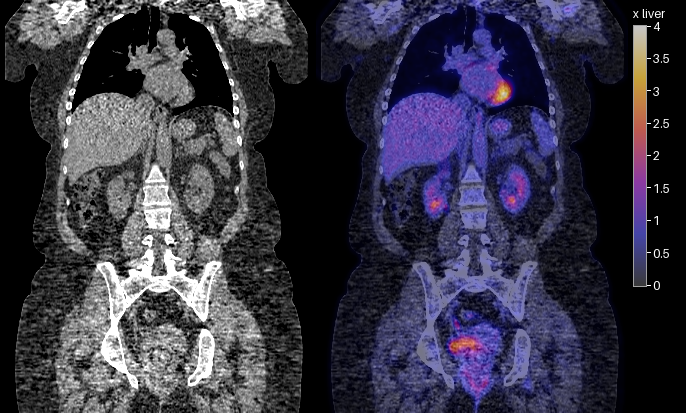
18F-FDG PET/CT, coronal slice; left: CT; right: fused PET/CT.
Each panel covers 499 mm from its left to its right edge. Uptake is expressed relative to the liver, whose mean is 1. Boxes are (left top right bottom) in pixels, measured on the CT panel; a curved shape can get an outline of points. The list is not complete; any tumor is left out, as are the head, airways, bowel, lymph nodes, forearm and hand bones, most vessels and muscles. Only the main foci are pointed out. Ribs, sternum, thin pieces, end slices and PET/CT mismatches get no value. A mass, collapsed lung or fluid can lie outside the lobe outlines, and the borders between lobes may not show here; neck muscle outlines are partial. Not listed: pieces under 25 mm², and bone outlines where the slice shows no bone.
The plane lies in the middle of the trunk.
Structures:
- Left adrenal gland: (175 149 181 159)
- Right adrenal gland: (135 145 144 156)
- Left kidney: (185 165 213 213); mean uptake 1.3 times the liver's
- Right kidney: (107 173 132 220); mean uptake 1.3 times the liver's
- Liver: (65 94 143 186) and (146 123 151 135); here 1.0 times the whole liver's mean
- Left lower lobe: (172 86 232 116); mean uptake 0.2 times the liver's
- Right lower lobe: (72 63 142 112); mean uptake 0.3 times the liver's
- Right middle lobe: outline 95,63 125,64 125,72 132,74 126,77 108,66 102,66
- Left upper lobe: (168 15 228 93); mean uptake 0.3 times the liver's
- Right upper lobe: (86 9 148 63); mean uptake 0.3 times the liver's
- Pancreas: (185 141 207 156); mean uptake 0.5 times the liver's
- Spleen: (214 113 237 156); mean uptake 0.8 times the liver's
- Stomach: (172 120 195 140); mean uptake 0.9 times the liver's
- Myocardium: (175 85 193 104); peak uptake 3.8 times the liver's mean
- Left atrium: (145 66 182 97); mean uptake 0.9 times the liver's
- Aorta: (155 120 169 166) and (159 32 174 44); mean uptake 0.9 times the liver's
- Inferior vena cava: (135 95 153 144); mean uptake 0.9 times the liver's
- Portal and splenic vein: (186 141 193 145)
- Pulmonary artery: (131 53 159 68) and (165 45 178 58); mean uptake 0.8 times the liver's
- Left gluteus maximus: (233 300 263 412); mean uptake 0.3 times the liver's
- Right gluteus maximus: (57 308 82 412); mean uptake 0.3 times the liver's
- Left gluteus medius: (211 271 236 334); mean uptake 0.3 times the liver's
- Right gluteus medius: (75 271 105 343); mean uptake 0.3 times the liver's
- Left psoas: (171 190 191 248); mean uptake 0.3 times the liver's
- Right psoas: (122 193 142 255); mean uptake 0.3 times the liver's
- Left hip bone: (186 328 213 386); mean uptake 0.5 times the liver's
- Left ilium: (190 261 220 321); mean uptake 0.5 times the liver's
- Right ilium, acetabulum and ischium: outline 100,262 109,262 114,268 123,298 128,305 121,313 116,329 121,350 123,351 123,362 125,363 126,371 134,375 137,387 131,386 125,372 118,371 108,364 100,350 105,334 110,329 108,287 101,272 96,268 96,264; mean uptake 0.5 times the liver's
- Sacrum: (120 269 196 305); mean uptake 0.5 times the liver's
- Left humerus: (239 0 263 17); mean uptake 0.6 times the liver's
- Right humerus: (50 3 59 14)
- Left scapula: (220 0 245 20); mean uptake 0.4 times the liver's
- Right scapula: (55 0 84 24); mean uptake 0.5 times the liver's
- Vertebrae (parts of five levels): (145 165 164 182) and (143 186 170 204) and (144 209 170 227) and (165 234 172 244) and (141 236 151 245) and (130 250 152 267) and (164 250 184 264); mean uptake 0.6 times the liver's
- Right ribs: (113 15 121 20) and (96 26 102 33) and (87 41 93 47) and (80 56 85 62) and (74 75 79 81) and (69 88 74 94) and (66 103 71 109) and (66 116 69 123) and (63 139 67 147) and (63 165 65 172)
- Left ribs: (190 16 199 21) and (207 26 213 33) and (216 44 221 50) and (222 62 227 68) and (229 79 232 85) and (232 94 237 99) and (232 105 237 113) and (235 120 238 128) and (237 136 240 145) and (240 161 242 169) and (235 187 237 192)
On PET there is increased uptake at (193 198 197 201), in or next to the left kidney (peak uptake 2.3 times the liver's mean). On PET there is increased uptake at (115 202 122 208), in or next to the right kidney (peak uptake 2.4 times the liver's mean).
There is increased uptake at (134 338 159 350) (peak uptake 2.7 times the liver's mean).